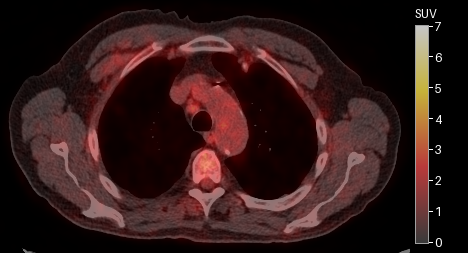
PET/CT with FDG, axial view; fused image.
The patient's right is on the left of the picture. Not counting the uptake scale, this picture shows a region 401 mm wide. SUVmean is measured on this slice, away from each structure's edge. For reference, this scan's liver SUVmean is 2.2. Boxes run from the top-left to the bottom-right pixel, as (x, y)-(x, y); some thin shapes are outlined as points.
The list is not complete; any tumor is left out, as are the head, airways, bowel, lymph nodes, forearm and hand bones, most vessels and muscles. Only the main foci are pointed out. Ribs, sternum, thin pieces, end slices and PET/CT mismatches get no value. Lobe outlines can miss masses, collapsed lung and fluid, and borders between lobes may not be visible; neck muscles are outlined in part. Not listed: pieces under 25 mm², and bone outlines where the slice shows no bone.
Chest.
[{"structure": "left lower lobe", "location": "(242, 178)-(299, 199)"}, {"structure": "left upper lobe", "location": "(214, 53)-(316, 182)", "uptake": "SUVmean about 0.4, well below the liver"}, {"structure": "right upper lobe", "location": "(99, 60)-(202, 197)", "uptake": "SUVmean about 0.3, well below the liver"}, {"structure": "aorta", "location": "(196, 86)-(247, 152)", "uptake": "SUVmean about 1.9, similar to the liver"}, {"structure": "left deep back muscles", "location": "(213, 198)-(244, 219)", "uptake": "SUVmean about 0.7"}, {"structure": "right deep back muscles", "location": "(168, 198)-(201, 219)", "uptake": "SUVmean about 1.2"}, {"structure": "left scapula", "location": "outline (352, 152) (362, 154) (363, 159) (350, 168) (340, 191) (319, 207) (318, 222) (286, 231) (289, 223) (307, 215) (335, 193) (345, 178) (348, 156)", "uptake": "SUVmean about 0.8"}, {"structure": "right scapula", "location": "outline (81, 188) (99, 202) (116, 210) (122, 216) (123, 224) (120, 225) (111, 217) (92, 217) (84, 214) (91, 201) and (51, 142)-(79, 187)", "uptake": "SUVmean about 0.8"}, {"structure": "sternum", "location": "(181, 35)-(232, 51)"}, {"structure": "vertebra", "location": "(193, 150)-(219, 183) and (190, 189)-(224, 214)", "uptake": "SUVmean about 2.4"}, {"structure": "right ribs", "location": "(120, 43)-(158, 77) and (89, 130)-(98, 160) and (100, 175)-(121, 197)"}, {"structure": "left ribs", "location": "(267, 58)-(296, 88) and (316, 120)-(326, 143) and (316, 153)-(326, 176) and (251, 186)-(309, 209) and (237, 192)-(249, 206)"}]